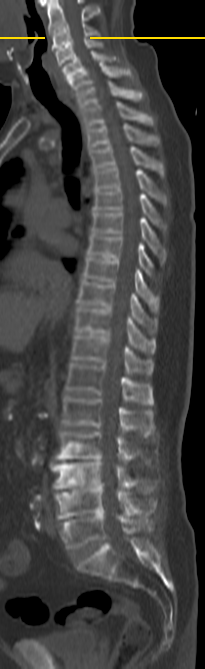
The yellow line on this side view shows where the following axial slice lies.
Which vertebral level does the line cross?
The line runs through the body of C3.
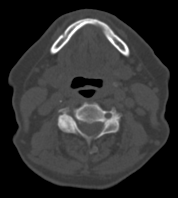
CT, axial slice, bone window.
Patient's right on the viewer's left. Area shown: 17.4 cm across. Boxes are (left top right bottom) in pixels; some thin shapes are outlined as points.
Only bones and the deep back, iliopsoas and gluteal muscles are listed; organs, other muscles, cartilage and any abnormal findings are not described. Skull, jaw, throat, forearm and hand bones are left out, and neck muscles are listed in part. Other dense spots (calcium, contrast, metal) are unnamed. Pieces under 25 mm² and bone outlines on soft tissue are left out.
Structures:
C3 vertebra: (74 102 120 138) and (60 122 76 133) and (58 108 68 112) and (89 147 97 153)
Part of C4: (58 113 90 141)